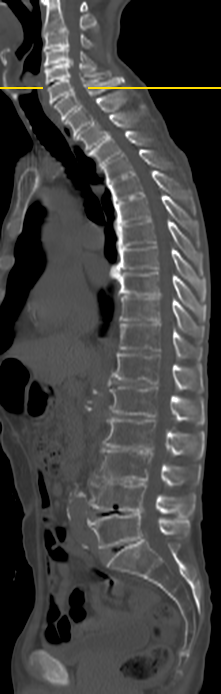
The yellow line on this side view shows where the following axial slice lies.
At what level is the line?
The line runs through the body of C6.
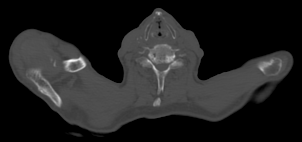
Axial CT, bone window.
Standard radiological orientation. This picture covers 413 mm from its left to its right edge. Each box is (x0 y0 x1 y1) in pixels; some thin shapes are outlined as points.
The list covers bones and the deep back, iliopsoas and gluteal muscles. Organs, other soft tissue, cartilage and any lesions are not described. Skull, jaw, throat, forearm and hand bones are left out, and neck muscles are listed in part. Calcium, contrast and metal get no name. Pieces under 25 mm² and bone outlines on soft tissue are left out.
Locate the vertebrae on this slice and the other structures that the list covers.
Anatomy:
C6 vertebra: (138 44 184 62)
Part of C7: outline 140,57 155,62 152,64 158,71 165,70 171,63 168,62 173,59 181,60 183,64 174,65 167,71 163,89 158,93 157,76 151,67 143,66 136,61 135,59
Part of T1: (153 98 160 105)
Left clavicle: (257 58 281 73)
Right clavicle: (53 56 86 71)
Right scapula: (27 50 61 106)
Left deep back muscles (part): (165 80 183 99)
Right deep back muscles (part): (135 76 153 98)